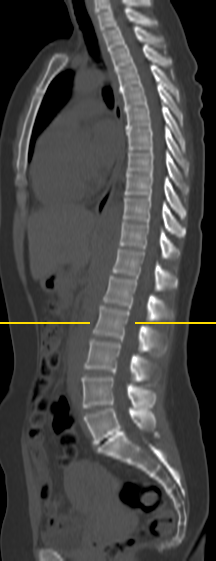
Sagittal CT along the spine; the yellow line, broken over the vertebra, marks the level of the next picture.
Level: L2.
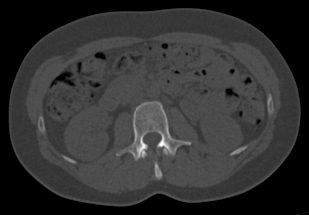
Axial CT, bone window.
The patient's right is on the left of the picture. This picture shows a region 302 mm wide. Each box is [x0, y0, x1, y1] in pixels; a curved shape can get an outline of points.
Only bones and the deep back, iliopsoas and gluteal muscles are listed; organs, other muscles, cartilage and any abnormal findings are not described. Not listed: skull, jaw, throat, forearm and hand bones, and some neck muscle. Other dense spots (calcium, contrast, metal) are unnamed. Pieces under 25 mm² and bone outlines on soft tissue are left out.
On this slice:
- Part of L1: [155, 163, 162, 178]
- L2 vertebra: outline 152,100 162,105 169,136 189,144 181,144 176,152 170,153 165,146 157,147 163,137 156,130 150,130 143,134 146,149 141,150 137,158 131,152 117,155 135,139 133,111 141,103
- Left 11th rib: [267, 94, 273, 112]
- Left 12th rib: [230, 145, 246, 155]
- Right 11th rib: [38, 116, 43, 130]
- Right 12th rib: [63, 156, 76, 162]
- Left deep back muscles: [164, 147, 226, 184]
- Right deep back muscles: [81, 157, 151, 189]
- Left psoas: [170, 108, 194, 136]
- Right psoas: [115, 113, 129, 144]